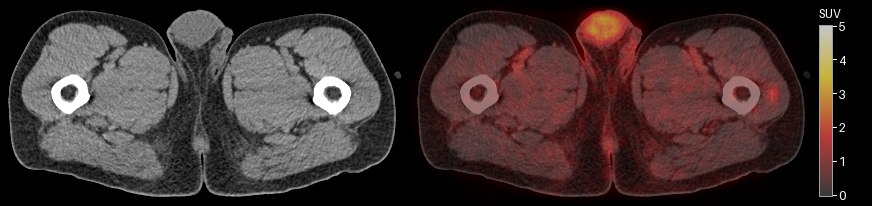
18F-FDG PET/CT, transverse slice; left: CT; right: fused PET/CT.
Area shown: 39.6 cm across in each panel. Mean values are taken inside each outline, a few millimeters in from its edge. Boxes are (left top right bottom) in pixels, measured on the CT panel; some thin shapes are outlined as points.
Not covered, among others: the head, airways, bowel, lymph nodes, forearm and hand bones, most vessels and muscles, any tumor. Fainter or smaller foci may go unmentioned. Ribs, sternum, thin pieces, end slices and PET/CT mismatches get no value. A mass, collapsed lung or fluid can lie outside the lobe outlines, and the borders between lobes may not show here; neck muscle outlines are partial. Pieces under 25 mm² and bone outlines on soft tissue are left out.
Upper thighs.
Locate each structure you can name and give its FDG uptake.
| Structure | Location | Uptake |
|---|---|---|
| left gluteus maximus | (245 124 352 177) | SUVmean 0.5 |
| right gluteus maximus | (44 124 158 177) | SUVmean 0.5 |
| left femur | (314 76 350 113) | SUVmean 0.7 |
| right femur | (51 74 88 113) | SUVmean 0.6 |